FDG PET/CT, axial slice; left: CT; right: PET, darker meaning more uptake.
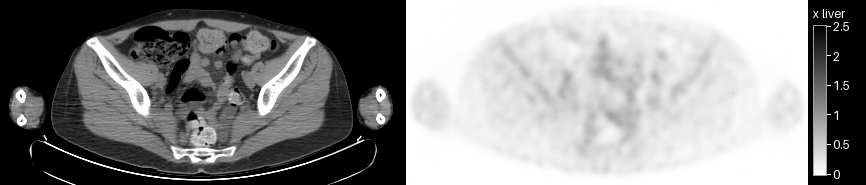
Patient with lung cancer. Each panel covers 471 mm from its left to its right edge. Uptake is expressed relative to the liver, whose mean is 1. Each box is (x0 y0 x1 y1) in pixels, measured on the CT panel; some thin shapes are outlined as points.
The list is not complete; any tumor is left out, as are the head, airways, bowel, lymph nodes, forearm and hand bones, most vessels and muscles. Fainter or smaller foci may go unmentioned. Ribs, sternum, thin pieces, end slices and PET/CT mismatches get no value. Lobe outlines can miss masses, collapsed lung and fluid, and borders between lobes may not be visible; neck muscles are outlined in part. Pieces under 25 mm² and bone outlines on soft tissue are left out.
The slice passes through the pelvis.
[{"structure": "left iliac vein", "location": "(244 75 254 87)"}, {"structure": "right iliac vein", "location": "(156 77 164 86)"}, {"structure": "left gluteus maximus", "location": "outline 313,103 319,105 322,113 321,121 316,127 275,141 248,156 238,155 239,148 251,137 276,120", "uptake": "mean uptake 0.2 times the liver's"}, {"structure": "right gluteus maximus", "location": "outline 87,102 101,104 130,124 155,135 167,146 171,156 166,158 143,146 96,132 84,116", "uptake": "mean uptake 0.2 times the liver's"}, {"structure": "left gluteus medius", "location": "outline 322,54 329,61 327,86 323,96 312,103 276,114 286,96 315,72", "uptake": "mean uptake 0.2 times the liver's"}, {"structure": "right gluteus medius", "location": "outline 79,59 84,60 93,75 119,97 135,118 108,104 85,100 79,89 76,72", "uptake": "mean uptake 0.3 times the liver's"}, {"structure": "left gluteus minimus", "location": "outline 311,48 319,53 311,72 291,91 281,96 282,89 300,70 306,53", "uptake": "mean uptake 0.2 times the liver's"}, {"structure": "right gluteus minimus", "location": "outline 89,50 126,91 127,100 91,68 87,60"}, {"structure": "left iliopsoas", "location": "outline 298,40 301,41 301,46 268,81 260,83 252,77 250,70 255,64 266,63 281,56", "uptake": "mean uptake 0.3 times the liver's"}, {"structure": "right iliopsoas", "location": "(111 50 157 85)", "uptake": "mean uptake 0.3 times the liver's"}, {"structure": "left ilium", "location": "outline 307,37 314,39 314,44 306,52 295,76 278,93 269,111 262,114 258,106 261,89 287,65", "uptake": "mean uptake 0.5 times the liver's"}, {"structure": "right ilium", "location": "outline 93,37 144,89 149,102 147,114 137,111 127,90 107,72 97,53 87,45 87,41", "uptake": "mean uptake 0.5 times the liver's"}, {"structure": "sacrum", "location": "(172 147 234 161)", "uptake": "mean uptake 0.3 times the liver's"}]